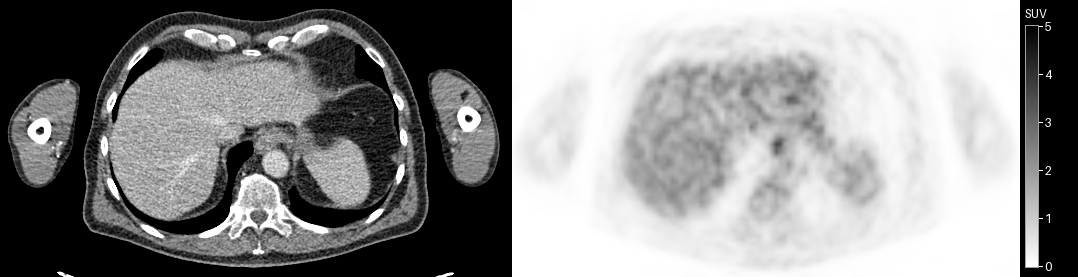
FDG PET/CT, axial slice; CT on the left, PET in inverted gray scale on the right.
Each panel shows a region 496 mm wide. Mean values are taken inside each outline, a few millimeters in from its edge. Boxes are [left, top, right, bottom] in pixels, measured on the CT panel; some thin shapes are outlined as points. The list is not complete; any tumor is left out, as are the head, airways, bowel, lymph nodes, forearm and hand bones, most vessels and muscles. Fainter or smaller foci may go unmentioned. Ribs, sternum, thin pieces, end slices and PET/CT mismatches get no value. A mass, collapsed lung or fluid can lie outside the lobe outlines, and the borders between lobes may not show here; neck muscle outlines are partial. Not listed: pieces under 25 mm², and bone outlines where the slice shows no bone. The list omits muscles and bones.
Level of the lung bases and upper abdomen.
Liver, [111, 60, 316, 220], SUVmean 1.8. The left lower lobe is at outline 292,188 301,201 324,210 362,211 380,203 356,220 340,226 323,226 303,220 292,210 289,195, SUVmean 0.4. Right lower lobe outline 246,142 251,145 251,153 242,160 234,174 227,215 216,226 200,232 171,232 147,223 124,201 155,221 175,224 210,213 228,192 232,151 and outline 152,50 159,51 154,63 138,73 130,83 124,86 132,68: SUVmean 0.3. Left upper lobe: [355, 47, 387, 87]. Spleen [304, 139, 370, 206]: SUVmean 1.3. Stomach at [286, 124, 313, 150]. Aorta [261, 150, 288, 176]: SUVmean 1.4. Inferior vena cava at [218, 127, 239, 141].